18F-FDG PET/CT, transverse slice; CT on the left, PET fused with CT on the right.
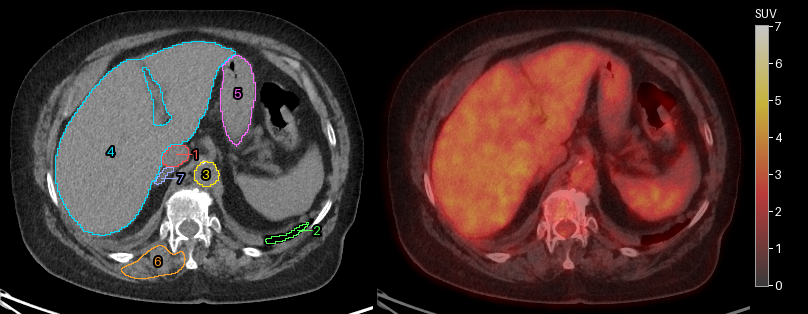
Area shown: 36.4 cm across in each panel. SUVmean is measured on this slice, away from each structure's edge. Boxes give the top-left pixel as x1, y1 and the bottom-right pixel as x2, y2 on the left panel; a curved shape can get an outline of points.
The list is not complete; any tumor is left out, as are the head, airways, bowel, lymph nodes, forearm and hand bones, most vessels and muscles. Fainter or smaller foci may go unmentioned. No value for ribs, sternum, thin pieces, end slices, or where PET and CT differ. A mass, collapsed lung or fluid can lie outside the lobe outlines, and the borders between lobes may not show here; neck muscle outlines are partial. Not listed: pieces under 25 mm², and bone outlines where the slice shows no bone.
The slice passes through the abdomen.
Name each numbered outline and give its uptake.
1: inferior vena cava, SUVmean 2.5
2: left lower lobe
3: aorta, SUVmean 2.7
4: liver, SUVmean 3.1
5: stomach, SUVmean 2.2
6: right deep back muscles, SUVmean 0.8
7: right adrenal gland
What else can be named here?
Left adrenal gland: x1=231 y1=162 x2=236 y2=175
Spleen: x1=236 y1=145 x2=324 y2=220; SUVmean 2.4
Portal and splenic vein: x1=154 y1=90 x2=164 y2=124 and x1=251 y1=161 x2=278 y2=172
Left deep back muscles: x1=199 y1=243 x2=253 y2=274; SUVmean 0.9
Vertebrae (parts of two levels): x1=166 y1=190 x2=211 y2=251 and x1=187 y1=257 x2=195 y2=268; SUVmean 2.4
Right ribs: x1=47 y1=174 x2=56 y2=204 and x1=160 y1=223 x2=168 y2=236 and x1=110 y1=254 x2=132 y2=261
Left ribs: x1=328 y1=124 x2=335 y2=144 and x1=311 y1=202 x2=330 y2=227 and x1=211 y1=217 x2=219 y2=229 and x1=244 y1=248 x2=260 y2=255